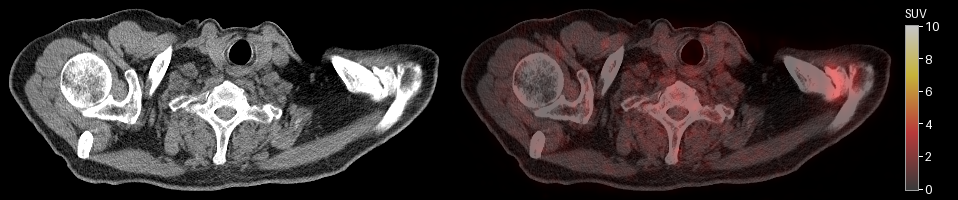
PET/CT with FDG, axial slice; left: CT; right: fused PET/CT.
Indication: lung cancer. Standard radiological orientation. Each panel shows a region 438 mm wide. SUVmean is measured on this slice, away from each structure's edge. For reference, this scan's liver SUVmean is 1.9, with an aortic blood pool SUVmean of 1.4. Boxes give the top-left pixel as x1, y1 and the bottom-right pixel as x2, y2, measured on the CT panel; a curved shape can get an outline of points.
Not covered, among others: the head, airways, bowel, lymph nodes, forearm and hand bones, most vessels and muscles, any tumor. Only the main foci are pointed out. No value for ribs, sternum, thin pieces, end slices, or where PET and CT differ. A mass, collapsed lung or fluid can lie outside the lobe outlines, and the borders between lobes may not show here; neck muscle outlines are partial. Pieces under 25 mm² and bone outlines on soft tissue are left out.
Level of the lower cervical spine.
Left thyroid lobe at x1=255 y1=44 x2=270 y2=66. Right thyroid lobe, x1=209 y1=41 x2=226 y2=67, SUVmean 1.0, below the liver. The left deep back muscles (part) are at x1=230 y1=124 x2=262 y2=158, SUVmean 1.0. Right deep back muscles (part) x1=184 y1=120 x2=214 y2=156: SUVmean 1.1. Left clavicle x1=331 y1=55 x2=396 y2=99: SUVmean 0.9. Right clavicle x1=149 y1=46 x2=171 y2=94: SUVmean 0.7. Right humerus, x1=60 y1=53 x2=111 y2=111, SUVmean 0.4. Left scapula: outline 400,67 404,69 408,87 414,83 419,85 399,118 382,130 379,123 397,96 397,70 and x1=415 y1=67 x2=420 y2=73. Right scapula, x1=80 y1=71 x2=141 y2=124 and x1=78 y1=131 x2=93 y2=157, SUVmean 0.8. The vertebrae (parts of two levels) are at x1=214 y1=82 x2=243 y2=95 and outline 212,93 230,100 243,96 250,107 265,108 271,116 268,123 253,118 241,119 226,140 222,164 214,161 218,149 214,127 199,113 183,110 186,104 205,104, SUVmean 1.4. The right rib is at x1=169 y1=96 x2=187 y2=110. Left rib at x1=262 y1=105 x2=281 y2=118.